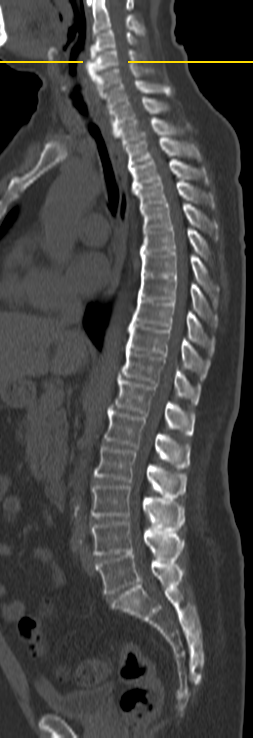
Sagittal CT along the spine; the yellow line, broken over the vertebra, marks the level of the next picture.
The slice is at C4.
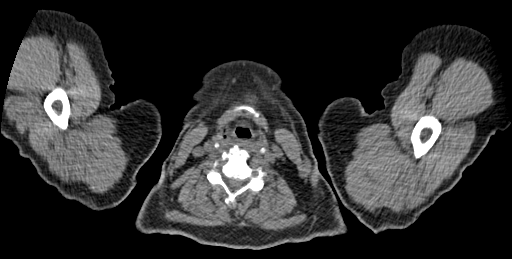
Axial CT, soft-tissue window.
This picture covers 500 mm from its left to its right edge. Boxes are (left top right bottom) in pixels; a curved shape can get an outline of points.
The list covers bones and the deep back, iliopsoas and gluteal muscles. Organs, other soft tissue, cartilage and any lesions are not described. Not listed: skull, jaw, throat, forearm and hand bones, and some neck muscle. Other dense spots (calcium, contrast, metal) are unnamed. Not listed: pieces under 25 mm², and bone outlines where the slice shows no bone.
C4 vertebra at (223 146 251 178) and outline 258,168 263,172 259,179 262,187 257,190 248,187 240,191 234,197 233,202 226,202 229,194 222,184 211,182 208,178 208,176 219,177 227,186 228,191 234,194 258,178. Part of C5 at (208 172 219 176). Left humerus: (411 115 440 158). The right humerus is at (44 88 69 129).